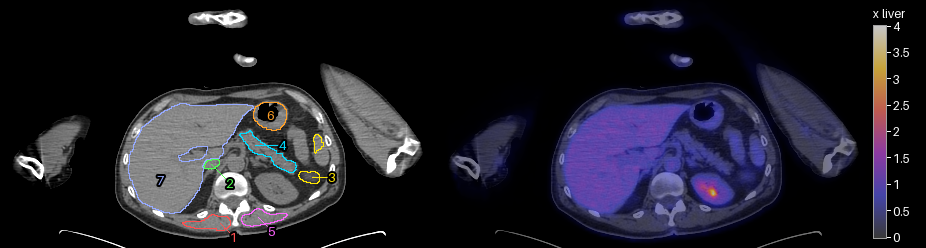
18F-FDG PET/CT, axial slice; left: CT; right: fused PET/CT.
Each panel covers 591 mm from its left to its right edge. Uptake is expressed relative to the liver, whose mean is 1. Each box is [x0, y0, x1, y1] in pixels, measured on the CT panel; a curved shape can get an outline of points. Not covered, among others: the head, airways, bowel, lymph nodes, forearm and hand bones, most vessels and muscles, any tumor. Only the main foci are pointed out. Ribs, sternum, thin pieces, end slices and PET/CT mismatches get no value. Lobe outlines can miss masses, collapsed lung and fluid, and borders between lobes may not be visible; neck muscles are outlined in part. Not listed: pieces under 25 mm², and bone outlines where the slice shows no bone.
Abdominal level.
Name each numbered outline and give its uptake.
1: right paraspinal muscles, about 0.2 x liver
2: IVC, about 0.8 x liver
3: spleen, about 0.6 x liver
4: pancreas, about 0.6 x liver
5: left paraspinal muscles, about 0.2 x liver
6: stomach with its contents, about 0.5 x liver
7: liver, here 1.0 times the whole liver's mean
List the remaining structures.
Left adrenal: [251, 158, 264, 167]
Right adrenal: [203, 169, 213, 182]
Left kidney: [254, 173, 295, 204]; about 1.4 x liver
Aorta: [227, 155, 244, 171]; about 0.8 x liver
Portal or splenic vein: [180, 150, 203, 160] and [259, 155, 269, 161]
Left humerus: outline 406,137 417,142 414,153 401,152 395,159 394,169 388,172 388,158 404,143; about 0.2 x liver
Right humerus: [18, 156, 43, 178]; about 0.2 x liver
Vertebrae (parts of two levels): [216, 172, 247, 194] and [240, 200, 249, 210] and [219, 203, 226, 213] and [222, 206, 246, 225]
Right ribs: [131, 127, 139, 136] and [124, 154, 127, 164] and [128, 187, 134, 197] and [152, 210, 162, 216] and [197, 212, 206, 217]
Left ribs: [317, 113, 322, 122] and [326, 135, 330, 145] and [329, 165, 334, 175] and [309, 191, 319, 199] and [264, 205, 274, 210]
Increased uptake in or close to the left kidney lies at [271, 187, 280, 196]; up to 3.9 x liver.